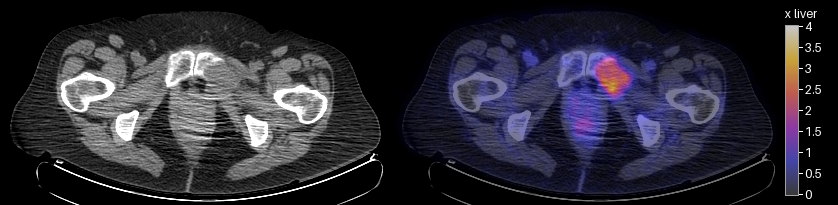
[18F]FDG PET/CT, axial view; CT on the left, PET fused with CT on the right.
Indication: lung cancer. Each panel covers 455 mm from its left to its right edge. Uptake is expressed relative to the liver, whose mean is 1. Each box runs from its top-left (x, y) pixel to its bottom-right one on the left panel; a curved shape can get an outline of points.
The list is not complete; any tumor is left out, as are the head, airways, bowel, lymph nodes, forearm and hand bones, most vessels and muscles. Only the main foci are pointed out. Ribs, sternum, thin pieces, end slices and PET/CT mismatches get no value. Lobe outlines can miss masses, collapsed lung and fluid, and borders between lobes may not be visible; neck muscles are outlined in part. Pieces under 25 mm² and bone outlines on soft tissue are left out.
The slice passes through the pelvis.
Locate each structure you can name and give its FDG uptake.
| Structure | Location | Uptake |
|---|---|---|
| left femoral artery | (256, 61) to (262, 68) | - |
| right femoral artery | (131, 51) to (138, 59) | - |
| left femoral vein | (249, 62) to (256, 69) | - |
| right femoral vein | (137, 57) to (144, 62) | - |
| left gluteus maximus | (230, 130) to (317, 179) | about 0.2 x liver |
| right gluteus maximus | outline (74, 117) (100, 127) (120, 143) (152, 153) (161, 161) (161, 168) (152, 172) (103, 157) (84, 143) (74, 125) | about 0.3 x liver |
| left iliopsoas muscle | (268, 65) to (291, 83) | about 0.2 x liver |
| right iliopsoas muscle | (105, 56) to (125, 76) | about 0.3 x liver |
| left ischium | (245, 115) to (267, 146) | about 0.6 x liver |
| left pubic bone near the pubic tubercle | (194, 52) to (221, 74) | about 0.8 x liver |
| right pubis | (165, 50) to (194, 86) | about 0.6 x liver |
| right ischium | (116, 111) to (137, 140) | about 0.5 x liver |
| left femur | (274, 85) to (326, 123) | about 0.2 x liver |
| right femur | (61, 73) to (114, 111) | about 0.3 x liver |
There is also increased uptake at (206, 62) to (236, 93) (up to 3.2 x liver).